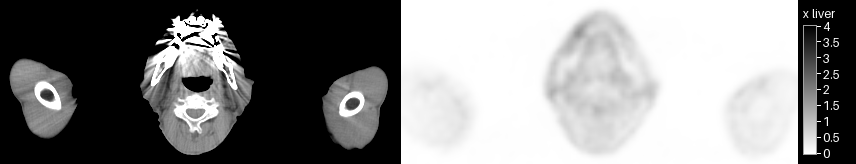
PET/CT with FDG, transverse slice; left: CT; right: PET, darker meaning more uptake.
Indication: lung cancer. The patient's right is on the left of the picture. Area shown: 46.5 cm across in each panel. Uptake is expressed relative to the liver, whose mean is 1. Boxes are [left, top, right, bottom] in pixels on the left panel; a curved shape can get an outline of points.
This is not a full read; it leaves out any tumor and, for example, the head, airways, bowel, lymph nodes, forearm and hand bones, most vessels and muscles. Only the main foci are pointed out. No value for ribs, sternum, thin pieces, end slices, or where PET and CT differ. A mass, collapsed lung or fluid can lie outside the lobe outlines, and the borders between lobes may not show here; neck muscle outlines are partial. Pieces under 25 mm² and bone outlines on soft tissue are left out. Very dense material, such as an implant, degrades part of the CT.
Level of the upper cervical spine.
[{"structure": "left humerus", "location": "[339, 91, 363, 116]", "uptake": "mean uptake 0.3 times the liver's"}, {"structure": "right humerus", "location": "[35, 81, 60, 109]", "uptake": "mean uptake 0.3 times the liver's"}, {"structure": "cervical vertebra", "location": "[174, 95, 218, 132]"}]
Focal uptake at the level of the upper neck, over 4 cm in front of the spine, at [173, 26, 181, 37]: peak uptake 1.7 times the liver's mean.